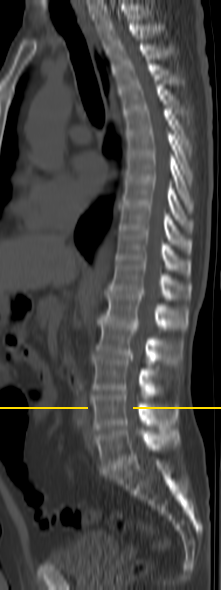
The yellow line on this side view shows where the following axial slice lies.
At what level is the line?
The line crosses the L4 vertebral body.
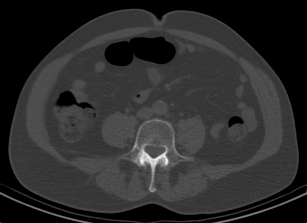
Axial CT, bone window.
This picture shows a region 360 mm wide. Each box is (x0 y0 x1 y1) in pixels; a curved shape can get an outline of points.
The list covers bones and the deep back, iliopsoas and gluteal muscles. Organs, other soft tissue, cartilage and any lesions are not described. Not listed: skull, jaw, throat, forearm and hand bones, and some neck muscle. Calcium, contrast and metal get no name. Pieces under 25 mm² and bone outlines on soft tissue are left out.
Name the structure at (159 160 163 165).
Part of L3.
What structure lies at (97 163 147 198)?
Right deep back muscles.
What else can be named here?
Left psoas: (178 118 203 152)
Left deep back muscles: (157 166 205 199)
Right psoas: (103 114 135 146)
L4 vertebra: outline 154,119 170,124 174,133 175,150 192,160 179,161 168,169 165,168 164,161 159,160 153,172 152,185 155,190 152,192 149,190 152,176 150,164 144,161 138,165 120,157 132,149 140,126